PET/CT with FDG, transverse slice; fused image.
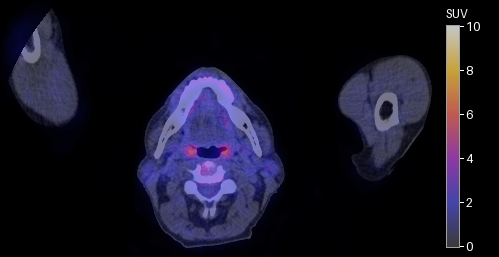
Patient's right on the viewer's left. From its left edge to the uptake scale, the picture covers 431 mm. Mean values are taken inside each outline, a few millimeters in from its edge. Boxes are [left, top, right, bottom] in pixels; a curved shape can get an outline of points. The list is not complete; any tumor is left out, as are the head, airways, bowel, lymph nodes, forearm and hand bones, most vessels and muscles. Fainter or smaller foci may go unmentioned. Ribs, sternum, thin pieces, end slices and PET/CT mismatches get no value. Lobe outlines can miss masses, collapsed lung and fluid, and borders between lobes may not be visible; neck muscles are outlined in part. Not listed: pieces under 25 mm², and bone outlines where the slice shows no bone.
Level of the upper cervical spine.
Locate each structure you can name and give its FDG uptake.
On this slice:
Left humerus: [374, 93, 397, 132]; SUVmean about 0.4
Right humerus: [22, 31, 40, 64]; SUVmean about 0.6
Cervical vertebrae (parts of two levels): [204, 161, 213, 166] and [191, 166, 224, 181] and [222, 179, 235, 192] and [185, 181, 195, 192] and [204, 189, 230, 217] and [196, 195, 204, 201]
A focus of increased uptake lies at the level of the upper neck, right of the midline, in front of the spine, at [183, 144, 199, 158]; peak SUV 5.8 in this picture. Focal uptake at the level of the upper neck, left of the midline, in front of the spine, at [218, 143, 232, 159]: peak SUV 5.5 in this picture. There is a focus of increased uptake at the level of the upper neck, over 4 cm in front of the spine, near the midline (peak SUV 3.2 in this picture), at [197, 76, 230, 97]. Focal uptake at the level of the upper neck, over 4 cm in front of the spine, at [189, 106, 195, 113]: peak SUV 3.0 in this picture.